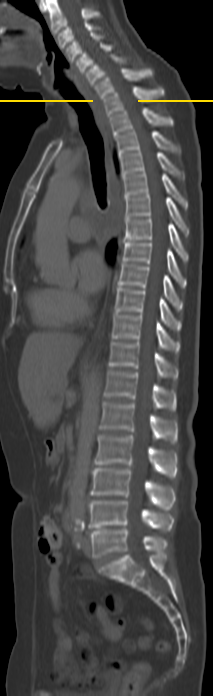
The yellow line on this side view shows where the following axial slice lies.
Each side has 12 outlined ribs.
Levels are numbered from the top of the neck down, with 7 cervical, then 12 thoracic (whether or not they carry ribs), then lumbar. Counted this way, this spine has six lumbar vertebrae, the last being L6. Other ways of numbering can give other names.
The line crosses the T1 vertebral body.
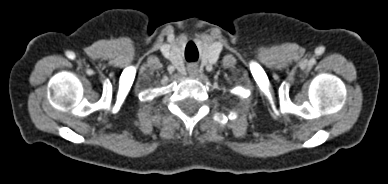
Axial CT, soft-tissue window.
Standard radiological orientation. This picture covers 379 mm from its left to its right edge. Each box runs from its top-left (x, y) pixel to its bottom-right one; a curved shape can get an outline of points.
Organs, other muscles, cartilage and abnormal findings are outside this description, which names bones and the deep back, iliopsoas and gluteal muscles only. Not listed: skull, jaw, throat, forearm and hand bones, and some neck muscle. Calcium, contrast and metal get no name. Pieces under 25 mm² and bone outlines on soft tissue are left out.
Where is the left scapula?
At (279, 88) to (321, 118) and (304, 131) to (328, 146).
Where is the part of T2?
At (214, 112) to (226, 122).
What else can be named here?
T1 vertebra: (167, 80) to (208, 133)
Right 1st rib: (139, 89) to (160, 100)
Left humerus: (308, 73) to (345, 114)
Left deep back muscles: (195, 118) to (220, 139)
Left clavicle: outline (251, 62) (258, 64) (263, 71) (268, 82) (272, 103) (279, 114) (258, 84) (250, 66)
Right scapula: (69, 84) to (111, 115) and (58, 128) to (83, 142)
Left 2nd rib: (229, 113) to (235, 117)
Right clavicle: outline (128, 66) (134, 67) (128, 90) (119, 108) (115, 112) (109, 112) (117, 98) (121, 77)
Right deep back muscles: (157, 114) to (182, 137)
Left 1st rib: (230, 87) to (249, 97)
Right humerus: (47, 71) to (83, 111)